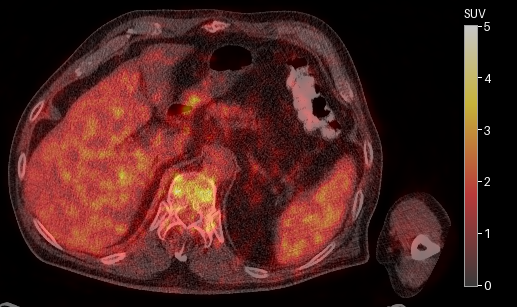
[18F]FDG PET/CT, axial slice; PET fused with CT.
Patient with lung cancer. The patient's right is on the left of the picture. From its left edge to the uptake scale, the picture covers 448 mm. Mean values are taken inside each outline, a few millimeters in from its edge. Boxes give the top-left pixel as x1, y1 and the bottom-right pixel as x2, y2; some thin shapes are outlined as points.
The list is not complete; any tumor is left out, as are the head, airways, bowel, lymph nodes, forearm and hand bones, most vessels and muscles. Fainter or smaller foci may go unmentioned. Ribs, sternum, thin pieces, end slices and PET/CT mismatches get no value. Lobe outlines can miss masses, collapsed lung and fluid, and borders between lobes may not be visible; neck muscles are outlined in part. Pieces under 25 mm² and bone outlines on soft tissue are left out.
The slice passes through the abdomen.
[{"structure": "right adrenal gland", "location": "x1=147 y1=160 x2=163 y2=182"}, {"structure": "liver", "location": "x1=26 y1=43 x2=191 y2=250", "uptake": "SUVmean about 1.8"}, {"structure": "pancreas", "location": "x1=206 y1=100 x2=256 y2=127", "uptake": "SUVmean about 1.6, similar to the liver"}, {"structure": "spleen", "location": "x1=273 y1=156 x2=356 y2=264", "uptake": "SUVmean about 2.0, similar to the liver"}, {"structure": "stomach", "location": "x1=180 y1=43 x2=256 y2=109", "uptake": "SUVmean about 0.7, well below the liver"}, {"structure": "aorta", "location": "x1=203 y1=147 x2=234 y2=179", "uptake": "SUVmean about 1.5, below the liver"}, {"structure": "inferior vena cava", "location": "x1=155 y1=142 x2=182 y2=159", "uptake": "SUVmean about 1.5, below the liver"}, {"structure": "portal and splenic vein", "location": "x1=146 y1=128 x2=166 y2=139 and x1=283 y1=177 x2=293 y2=193"}, {"structure": "left deep back muscles", "location": "x1=190 y1=242 x2=240 y2=279", "uptake": "SUVmean about 0.6"}, {"structure": "right deep back muscles", "location": "x1=120 y1=237 x2=176 y2=273", "uptake": "SUVmean about 0.6"}, {"structure": "left humerus", "location": "x1=411 y1=234 x2=439 y2=260", "uptake": "SUVmean about 0.5"}, {"structure": "sternum", "location": "x1=208 y1=21 x2=224 y2=31"}, {"structure": "vertebrae (parts of two levels)", "location": "x1=157 y1=171 x2=216 y2=246 and x1=175 y1=250 x2=185 y2=259", "uptake": "SUVmean about 2.7"}, {"structure": "right ribs", "location": "x1=30 y1=100 x2=43 y2=119 and x1=18 y1=153 x2=25 y2=176 and x1=149 y1=204 x2=166 y2=230 and x1=33 y1=219 x2=62 y2=249 and x1=100 y1=253 x2=123 y2=263"}, {"structure": "left ribs", "location": "x1=343 y1=91 x2=351 y2=99 and x1=364 y1=140 x2=371 y2=162 and x1=354 y1=190 x2=362 y2=215 and x1=211 y1=211 x2=224 y2=241 and x1=300 y1=242 x2=334 y2=269 and x1=246 y1=267 x2=268 y2=276"}]